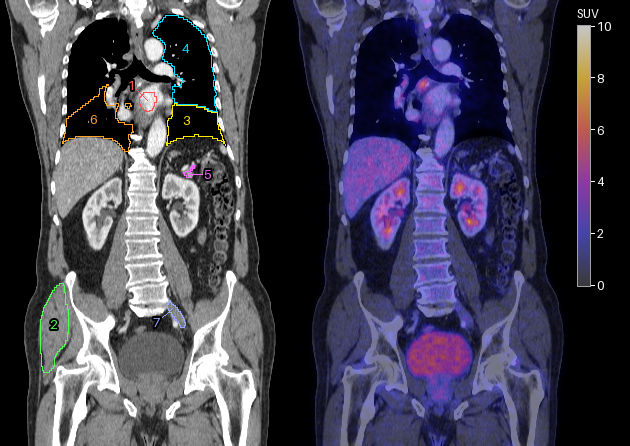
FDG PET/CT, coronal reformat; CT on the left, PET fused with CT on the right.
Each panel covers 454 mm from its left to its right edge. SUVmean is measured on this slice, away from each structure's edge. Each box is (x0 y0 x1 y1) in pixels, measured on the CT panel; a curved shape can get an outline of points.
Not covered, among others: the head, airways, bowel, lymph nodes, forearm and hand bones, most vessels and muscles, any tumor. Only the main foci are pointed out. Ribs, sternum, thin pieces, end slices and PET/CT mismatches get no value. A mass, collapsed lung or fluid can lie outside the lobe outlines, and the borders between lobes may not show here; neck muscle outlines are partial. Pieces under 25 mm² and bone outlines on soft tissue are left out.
The plane lies in the middle of the trunk.
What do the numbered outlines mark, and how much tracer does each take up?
1: left atrium
2: right gluteus medius, SUVmean 0.7
3: left lower lobe, SUVmean 0.5
4: left upper lobe, SUVmean 0.6
5: pancreas
6: right lower lobe, SUVmean 0.8
7: left iliac vein, SUVmean 1.8
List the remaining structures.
Left adrenal gland: (164 163 171 170)
Right adrenal gland: (116 165 122 173)
Urinary bladder: (119 334 182 374); peak SUV 5.7 in this picture
Left kidney: (162 174 199 237); SUVmean 3.6
Right kidney: (82 178 121 250); SUVmean 3.5
Liver: (55 137 122 216); SUVmean 3.0
Right middle lobe: (66 90 98 117)
Right upper lobe: (66 19 128 96); SUVmean 0.6
Stomach: (170 152 177 156)
Aorta: (146 118 165 156) and (144 39 162 61); SUVmean 2.1
Portal and splenic vein: (181 165 187 171)
Pulmonary artery: (154 64 171 76); SUVmean 2.2
Left gluteus medius: (232 283 260 364); SUVmean 0.7
Left gluteus minimus: (221 320 242 368); SUVmean 0.8
Right gluteus minimus: (58 317 82 363); SUVmean 1.0
Left iliopsoas: outline 160,217 163,219 187,274 190,310 192,311 201,300 212,298 221,285 224,285 226,289 226,299 223,306 215,316 198,329 194,329 191,325 188,311 172,289 165,267 165,255 160,248 160,238 162,237 162,230 158,228 158,219; SUVmean 0.8
Right iliopsoas: outline 120,217 124,219 122,236 125,270 124,293 121,299 110,307 105,318 94,319 85,314 80,308 74,297 74,289 78,287 83,294 93,294 98,298 105,297 106,292 102,284 102,277; SUVmean 0.8
Left ilium and acetabulum: outline 228,270 234,274 235,282 228,310 220,328 220,348 228,356 226,363 208,363 201,366 197,371 197,376 201,383 204,384 203,389 193,389 189,393 184,393 186,375 188,374 194,346 194,335 207,322 218,317 227,303 228,285 226,274; SUVmean 0.9
Left inferior pubic (ischiopubic) ramus and ischium: (166 401 179 419); SUVmean 0.9
Right ilium and acetabulum: outline 68,272 73,272 74,274 74,303 82,312 96,322 102,322 108,317 111,320 107,346 114,365 118,393 107,387 102,387 101,389 99,380 102,373 98,366 92,363 80,363 77,359 78,352 82,348 83,332 80,320 70,303 65,280; SUVmean 0.9
Right inferior pubic (ischiopubic) ramus and ischium: (124 399 135 417)
Sacrum: (131 305 163 316); SUVmean 1.3
Right clavicle: (79 0 90 6)
Left femur: (196 360 255 445); SUVmean 0.6
Right femur: (52 360 104 445); SUVmean 0.7
Left humerus: (216 0 241 8); SUVmean 0.5
Right humerus: (25 0 57 18); SUVmean 0.4
Right scapula: (39 11 58 35) and (38 75 45 111) and (69 0 75 5); SUVmean 1.0
Vertebrae (parts of 10 levels): (119 0 145 8) and (130 11 140 25) and (131 137 139 140) and (129 150 142 153) and (129 154 153 170) and (127 174 154 190) and (127 193 157 213) and (125 216 159 233) and (125 238 161 259) and (125 260 164 286) and (129 281 167 303); SUVmean 2.3
Right ribs: (96 11 108 18) and (74 28 82 35) and (66 43 70 50) and (63 56 67 63) and (62 69 67 78) and (62 88 65 96) and (62 105 65 115) and (60 124 64 138) and (55 152 58 164) and (51 182 53 192) and (54 216 57 224)
Left ribs: (172 9 181 14) and (192 21 203 27) and (207 34 213 42) and (211 49 216 57) and (213 64 218 72) and (215 81 218 91) and (215 97 220 110) and (218 118 223 130) and (227 146 232 158) and (235 176 240 186) and (236 210 239 218)
On PET there is increased uptake at (166 182 176 194), (177 217 189 226) and (188 187 192 192), in or next to the left kidney (highest among them: peak SUV 7.4 in this picture). Increased uptake in or close to the right kidney lies at (91 212 95 218), (96 219 103 235) and (106 184 116 196); brightest of these: peak SUV 6.5 in this picture.
There is a focus of increased uptake in the chest, near the midline (peak SUV 5.8 in this picture), at (130 79 137 89).